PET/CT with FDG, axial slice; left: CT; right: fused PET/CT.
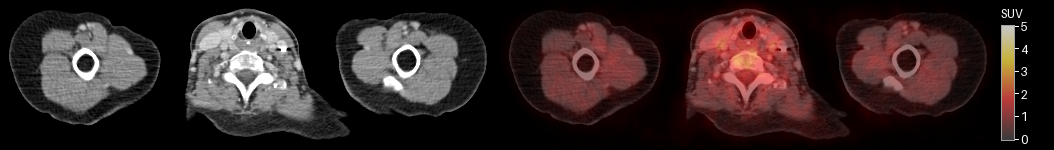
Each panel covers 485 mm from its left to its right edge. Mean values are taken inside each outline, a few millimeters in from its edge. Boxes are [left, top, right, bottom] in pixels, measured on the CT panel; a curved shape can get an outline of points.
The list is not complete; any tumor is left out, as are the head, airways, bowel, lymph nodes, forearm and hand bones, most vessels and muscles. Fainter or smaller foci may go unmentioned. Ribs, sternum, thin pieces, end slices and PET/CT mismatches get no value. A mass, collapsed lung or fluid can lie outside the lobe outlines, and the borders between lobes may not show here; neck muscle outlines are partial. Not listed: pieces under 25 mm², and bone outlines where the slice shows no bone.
Level of the lower cervical spine.
| Structure | Location | Uptake |
|---|---|---|
| left thyroid lobe | [265, 30, 276, 43] | - |
| right thyroid lobe | [223, 28, 235, 48] | - |
| left deep back muscles (part) | [253, 87, 278, 108] | SUVmean 1.0 |
| right deep back muscles (part) | [213, 84, 236, 105] | SUVmean 1.0 |
| left humerus | [392, 45, 419, 78] | SUVmean 0.5 |
| right humerus | [73, 48, 98, 80] | SUVmean 0.6 |
| left scapula | [384, 76, 402, 91] | - |
| vertebrae (parts of two levels) | outline 244,51 253,52 276,69 261,64 270,82 257,83 246,102 239,87 224,77 231,70 229,62 214,74 217,64 and [274, 80, 286, 88] | SUVmean 2.3 |